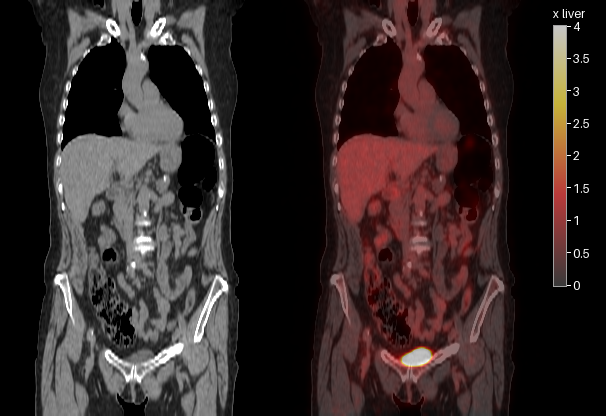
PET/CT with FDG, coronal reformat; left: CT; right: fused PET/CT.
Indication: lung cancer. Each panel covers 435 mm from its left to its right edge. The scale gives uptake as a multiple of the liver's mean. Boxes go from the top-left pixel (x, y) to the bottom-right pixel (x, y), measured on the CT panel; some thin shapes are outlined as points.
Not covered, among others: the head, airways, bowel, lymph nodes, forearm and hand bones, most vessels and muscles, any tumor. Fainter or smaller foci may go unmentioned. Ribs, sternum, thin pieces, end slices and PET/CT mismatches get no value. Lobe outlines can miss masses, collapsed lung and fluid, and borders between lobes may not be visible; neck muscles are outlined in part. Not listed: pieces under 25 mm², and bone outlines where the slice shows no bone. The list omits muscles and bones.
The plane lies in the front part of the trunk.
[{"structure": "urinary bladder", "location": "(128, 350) to (153, 365)", "uptake": "peak over 4 x liver, where the scale ends"}, {"structure": "liver", "location": "(61, 134) to (166, 221)", "uptake": "mean uptake on this slice 1.0 times the whole liver's mean"}, {"structure": "left lower lobe", "location": "(185, 103) to (215, 140)", "uptake": "mean uptake 0.1 times the liver's"}, {"structure": "right lower lobe", "location": "outline (64, 122) (67, 125) (90, 125) (91, 128) (115, 128) (120, 133) (97, 133) (96, 130) (82, 130) (81, 133) (75, 133) (74, 137) (70, 137) (62, 146)"}, {"structure": "right middle lobe", "location": "(65, 97) to (121, 130)", "uptake": "mean uptake 0.2 times the liver's"}, {"structure": "left upper lobe", "location": "(149, 47) to (207, 124)", "uptake": "mean uptake 0.2 times the liver's"}, {"structure": "right upper lobe", "location": "(68, 41) to (124, 99)", "uptake": "mean uptake 0.2 times the liver's"}, {"structure": "pancreas", "location": "(114, 188) to (132, 218) and (156, 178) to (168, 193)", "uptake": "mean uptake 0.6 times the liver's"}, {"structure": "stomach", "location": "(161, 144) to (182, 171)", "uptake": "mean uptake 0.6 times the liver's"}, {"structure": "left thyroid lobe", "location": "(143, 0) to (146, 5)"}, {"structure": "right thyroid lobe", "location": "(128, 0) to (130, 8)"}, {"structure": "myocardium", "location": "outline (156, 103) (165, 103) (166, 106) (171, 106) (181, 116) (183, 130) (179, 140) (175, 140) (174, 143) (167, 143) (166, 140) (159, 140) (158, 137) (155, 137) (148, 113) (151, 106) (155, 106)"}, {"structure": "right atrium", "location": "(116, 100) to (133, 130)", "uptake": "mean uptake 0.6 times the liver's"}, {"structure": "left ventricle", "location": "(157, 109) to (179, 140)", "uptake": "mean uptake 0.6 times the liver's"}, {"structure": "right ventricle", "location": "(131, 109) to (158, 143)", "uptake": "mean uptake 0.7 times the liver's"}, {"structure": "aorta", "location": "(122, 59) to (148, 108) and (138, 181) to (149, 215)", "uptake": "mean uptake 0.7 times the liver's"}, {"structure": "left common iliac artery", "location": "(144, 269) to (151, 274)"}, {"structure": "left external iliac artery", "location": "(175, 328) to (179, 334)"}, {"structure": "right common iliac artery", "location": "(126, 263) to (134, 274)"}, {"structure": "right external iliac or femoral artery", "location": "(87, 328) to (92, 340)"}, {"structure": "left external iliac or femoral vein", "location": "(172, 332) to (177, 343)"}, {"structure": "left common iliac vein", "location": "(135, 260) to (140, 271)"}, {"structure": "right external iliac or femoral vein", "location": "(90, 335) to (95, 356)"}, {"structure": "right common iliac vein", "location": "(127, 256) to (132, 262)"}, {"structure": "inferior vena cava", "location": "(125, 203) to (132, 249)"}, {"structure": "portal and splenic vein", "location": "(122, 181) to (124, 184)"}, {"structure": "main pulmonary artery", "location": "(142, 81) to (159, 108)", "uptake": "mean uptake 0.7 times the liver's"}]